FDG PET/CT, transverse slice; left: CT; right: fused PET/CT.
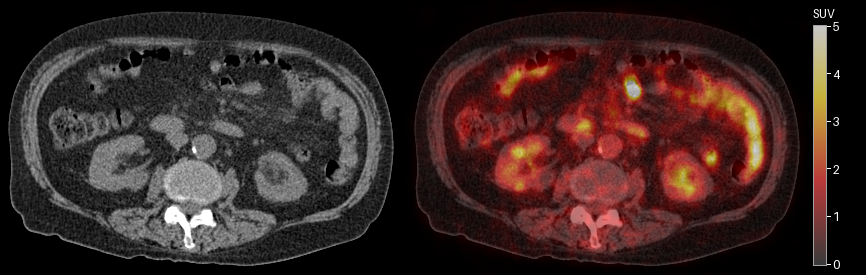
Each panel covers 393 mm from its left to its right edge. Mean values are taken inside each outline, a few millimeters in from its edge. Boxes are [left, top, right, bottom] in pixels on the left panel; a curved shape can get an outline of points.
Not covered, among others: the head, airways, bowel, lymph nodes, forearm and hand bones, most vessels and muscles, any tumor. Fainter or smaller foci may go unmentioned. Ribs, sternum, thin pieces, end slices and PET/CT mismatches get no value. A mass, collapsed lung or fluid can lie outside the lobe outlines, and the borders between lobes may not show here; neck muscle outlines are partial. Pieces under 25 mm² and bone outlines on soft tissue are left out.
Abdominal level.
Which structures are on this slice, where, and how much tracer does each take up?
Structures:
Left kidney: [255, 151, 306, 201]; SUVmean 2.0
Right kidney: [89, 135, 148, 190]; SUVmean 2.1
Aorta: [192, 134, 215, 158]; SUVmean 1.7
Inferior vena cava: [167, 132, 188, 147]; SUVmean 1.3
Left deep back muscles: [198, 219, 262, 250]; SUVmean 0.8
Right deep back muscles: [116, 219, 182, 247]; SUVmean 0.8
Left psoas: [224, 172, 237, 204]
Right psoas: [147, 168, 162, 201]
Vertebrae (parts of two levels): [164, 207, 175, 221] and outline 174,210 183,214 186,220 192,247 185,246 185,230 179,222 170,223 170,214 and [202, 210, 215, 226] and [191, 214, 207, 226]
There is increased uptake outside the named organs at [220, 80, 233, 97], [346, 137, 353, 166] and [343, 118, 350, 133] (brightest of these: peak above SUV 5, the top of the scale).